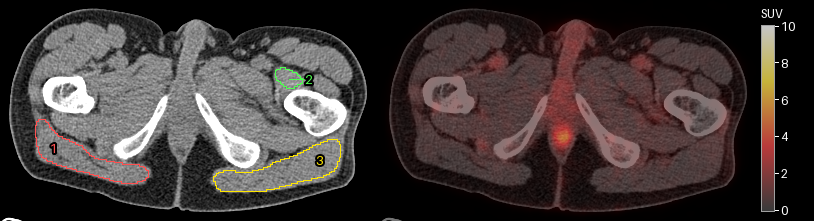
[18F]FDG PET/CT, transverse slice; left: CT; right: fused PET/CT.
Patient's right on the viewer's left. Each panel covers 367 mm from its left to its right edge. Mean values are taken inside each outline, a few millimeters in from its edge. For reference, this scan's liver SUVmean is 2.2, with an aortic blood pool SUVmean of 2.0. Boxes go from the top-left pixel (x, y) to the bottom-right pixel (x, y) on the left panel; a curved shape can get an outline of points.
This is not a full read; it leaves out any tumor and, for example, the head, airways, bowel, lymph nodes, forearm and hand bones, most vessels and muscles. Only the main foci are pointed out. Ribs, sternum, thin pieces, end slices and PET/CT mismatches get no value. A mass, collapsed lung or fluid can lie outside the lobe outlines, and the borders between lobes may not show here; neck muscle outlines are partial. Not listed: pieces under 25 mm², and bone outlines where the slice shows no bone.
The slice passes through the pelvis.
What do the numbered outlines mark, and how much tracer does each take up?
1: right gluteus maximus, mean SUV 0.5
2: left iliopsoas muscle, mean SUV 0.6
3: left gluteus maximus, mean SUV 0.5
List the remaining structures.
Right iliopsoas muscle: (89, 76) to (95, 84)
Left ischiopubic ramus and ischium: outline (194, 94) (203, 97) (225, 131) (258, 146) (259, 154) (253, 165) (242, 168) (224, 156) (199, 111); mean SUV 1.0
Right ischiopubic ramus and ischium: outline (162, 97) (166, 97) (163, 113) (143, 148) (126, 159) (116, 156) (115, 144) (140, 132); mean SUV 0.8
Left femur: (284, 89) to (345, 135); mean SUV 0.5
Right femur: (42, 76) to (93, 112); mean SUV 0.7
There is also increased uptake at (177, 131) to (188, 142) (SUV up to 5.3 here), outside the named organs.